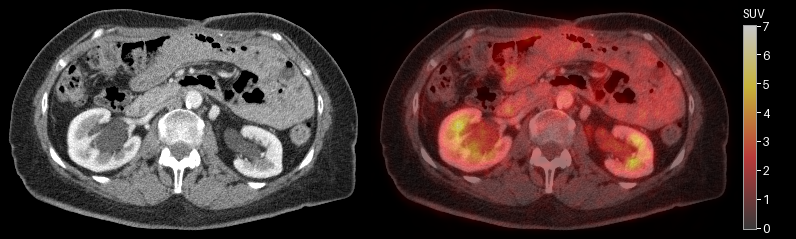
PET/CT with FDG, axial slice; left: CT; right: fused PET/CT.
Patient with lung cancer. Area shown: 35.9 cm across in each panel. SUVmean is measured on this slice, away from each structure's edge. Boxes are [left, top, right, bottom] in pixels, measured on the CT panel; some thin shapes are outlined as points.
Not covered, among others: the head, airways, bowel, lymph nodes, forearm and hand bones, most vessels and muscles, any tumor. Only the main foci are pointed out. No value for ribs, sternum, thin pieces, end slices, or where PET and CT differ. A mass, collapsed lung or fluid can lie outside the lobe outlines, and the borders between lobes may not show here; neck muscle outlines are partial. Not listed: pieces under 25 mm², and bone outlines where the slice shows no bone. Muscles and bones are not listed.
Abdomen.
Left kidney [234, 126, 281, 177]: SUVmean 3.1. The right kidney is at [68, 107, 139, 171], SUVmean 3.2. Aorta, [185, 91, 201, 106], SUVmean 2.7. Inferior vena cava: [151, 100, 168, 111].
On PET there is increased uptake at [259, 159, 266, 166], in or next to the left kidney (peak SUV 5.1 in this picture). Increased uptake in or close to the right kidney lies at [82, 120, 92, 137]; peak SUV 5.6 in this picture.